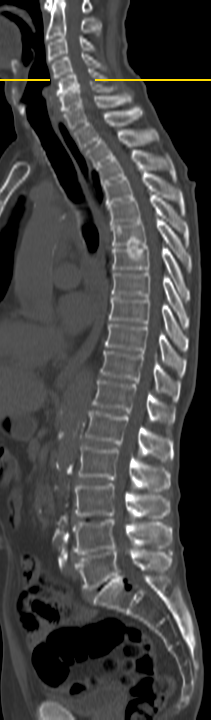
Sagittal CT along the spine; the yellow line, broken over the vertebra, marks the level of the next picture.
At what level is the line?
The line runs through the body of C5.
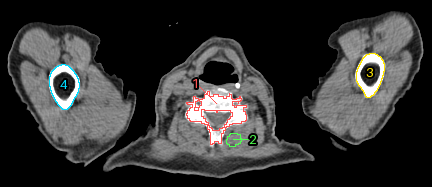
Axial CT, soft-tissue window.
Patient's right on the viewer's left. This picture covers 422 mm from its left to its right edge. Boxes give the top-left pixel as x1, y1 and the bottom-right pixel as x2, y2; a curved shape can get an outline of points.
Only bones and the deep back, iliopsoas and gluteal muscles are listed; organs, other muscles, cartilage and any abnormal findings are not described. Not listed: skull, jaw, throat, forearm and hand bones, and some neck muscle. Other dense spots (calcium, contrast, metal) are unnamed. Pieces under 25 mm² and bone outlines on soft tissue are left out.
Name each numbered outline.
1: C5 vertebra
2: left deep back muscles (part)
3: left humerus
4: right humerus